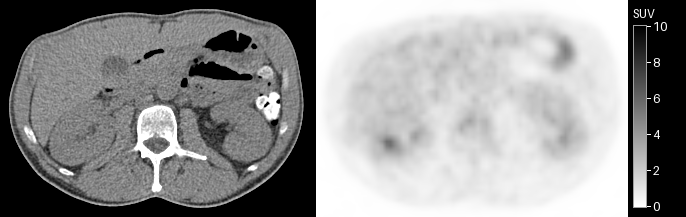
FDG PET/CT, axial slice; CT on the left, PET in inverted gray scale on the right.
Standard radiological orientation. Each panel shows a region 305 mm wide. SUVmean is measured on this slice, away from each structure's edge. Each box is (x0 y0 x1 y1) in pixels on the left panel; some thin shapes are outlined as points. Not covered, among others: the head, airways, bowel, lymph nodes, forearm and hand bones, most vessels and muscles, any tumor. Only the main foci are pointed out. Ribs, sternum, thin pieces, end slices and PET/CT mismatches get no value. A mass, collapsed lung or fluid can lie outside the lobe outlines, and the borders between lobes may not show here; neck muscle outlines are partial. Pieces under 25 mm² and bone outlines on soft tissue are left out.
Abdominal level.
| Structure | Location | Uptake |
|---|---|---|
| gallbladder | (102 57 127 79) | SUVmean 2.0, similar to the liver |
| left kidney | (214 105 270 160) | SUVmean 2.6, above the liver |
| right kidney | (49 101 113 164) | SUVmean 2.8, above the liver |
| liver | outline 128,21 145,21 159,29 165,25 204,23 224,30 198,44 181,47 154,45 132,60 106,57 101,65 104,85 92,99 62,114 42,144 31,122 31,101 39,76 37,65 40,57 77,32 112,28 | SUVmean 1.9 |
| pancreas | (137 58 173 79) | SUVmean 1.9, similar to the liver |
| stomach | (199 29 261 67) | SUVmean 2.2; in or next to it: peak SUV 5.1 in this picture |
| aorta | (157 81 176 99) | SUVmean 1.8, similar to the liver |
| inferior vena cava | (125 85 144 96) | - |
| left deep back muscles | (162 160 235 197) | SUVmean 0.7 |
| right deep back muscles | (82 160 152 196) | SUVmean 0.8 |
| left psoas | (180 109 202 145) | SUVmean 0.9 |
| right psoas | (116 111 132 145) | SUVmean 1.1 |
| vertebra | outline 157,105 173,111 180,149 205,159 177,153 164,156 157,166 160,189 152,190 154,165 135,147 138,116 146,108 | SUVmean 2.5 |
| right ribs | (25 128 35 140) and (60 169 72 174) | - |
On PET there is increased uptake at (66 137 80 150), in or next to the right kidney (peak SUV 5.6 in this picture).